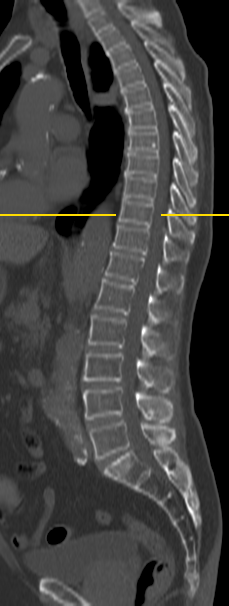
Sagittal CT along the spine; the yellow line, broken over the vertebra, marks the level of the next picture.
The line runs through the body of T10.
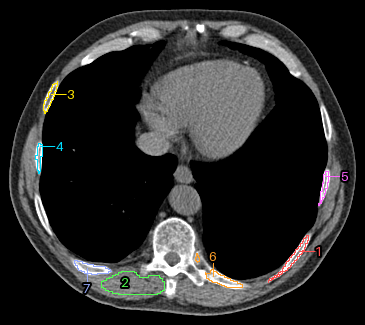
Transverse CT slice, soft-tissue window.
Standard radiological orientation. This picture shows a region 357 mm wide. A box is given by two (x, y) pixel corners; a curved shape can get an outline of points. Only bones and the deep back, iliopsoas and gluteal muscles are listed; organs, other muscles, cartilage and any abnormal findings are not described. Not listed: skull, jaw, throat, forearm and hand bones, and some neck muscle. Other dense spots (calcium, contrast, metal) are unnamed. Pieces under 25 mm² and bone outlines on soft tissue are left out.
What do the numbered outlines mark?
1: left 9th rib
2: right deep back muscles
3: right 7th rib
4: right 8th rib
5: left 8th rib
6: left 10th rib
7: right 10th rib
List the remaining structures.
Part of T9: (166, 278)-(176, 293)
T10 vertebra: (140, 218)-(204, 285)
Left 7th rib: (320, 106)-(330, 140)
Right 9th rib: (35, 195)-(51, 234)
Left deep back muscles: (177, 278)-(231, 303)